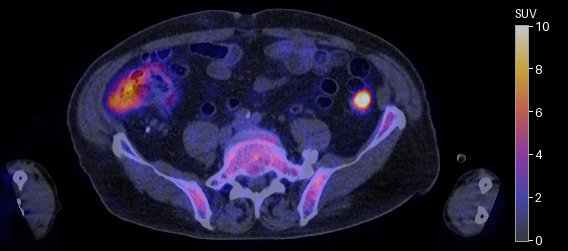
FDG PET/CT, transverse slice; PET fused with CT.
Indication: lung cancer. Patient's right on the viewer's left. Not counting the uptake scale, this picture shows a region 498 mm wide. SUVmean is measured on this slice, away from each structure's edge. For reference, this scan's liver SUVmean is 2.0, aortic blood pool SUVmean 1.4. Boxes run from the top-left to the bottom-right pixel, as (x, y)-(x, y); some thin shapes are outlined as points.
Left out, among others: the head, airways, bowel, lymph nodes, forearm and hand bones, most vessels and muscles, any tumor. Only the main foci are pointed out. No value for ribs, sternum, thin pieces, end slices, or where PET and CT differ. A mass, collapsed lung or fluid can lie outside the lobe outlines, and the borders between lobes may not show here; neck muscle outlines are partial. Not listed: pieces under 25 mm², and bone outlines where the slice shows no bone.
The slice passes through the pelvis.
[{"structure": "left common iliac artery", "location": "(249, 112)-(260, 123)"}, {"structure": "right common iliac artery", "location": "(234, 109)-(250, 120)"}, {"structure": "left common iliac vein", "location": "(235, 121)-(254, 129)"}, {"structure": "right common iliac vein", "location": "(218, 126)-(231, 145)"}, {"structure": "left deep back muscles", "location": "(264, 198)-(294, 228)", "uptake": "SUVmean 0.9"}, {"structure": "right deep back muscles", "location": "(215, 198)-(251, 231)", "uptake": "SUVmean 1.0"}, {"structure": "left gluteus maximus", "location": "(326, 200)-(351, 214)"}, {"structure": "left gluteus medius", "location": "outline (395, 130) (396, 145) (384, 165) (348, 194) (339, 199) (323, 199) (324, 190) (338, 172) (359, 163)", "uptake": "SUVmean 0.8"}, {"structure": "right gluteus medius", "location": "outline (123, 159) (145, 167) (176, 187) (187, 196) (190, 208) (181, 208) (138, 188) (121, 169)", "uptake": "SUVmean 0.9"}, {"structure": "left psoas", "location": "(291, 118)-(328, 148)", "uptake": "SUVmean 1.1"}, {"structure": "left iliacus", "location": "(321, 155)-(347, 165)"}, {"structure": "right psoas", "location": "(184, 123)-(217, 160)", "uptake": "SUVmean 1.1"}, {"structure": "right iliacus", "location": "(155, 161)-(190, 177)"}, {"structure": "left ilium", "location": "outline (386, 106) (396, 106) (404, 113) (404, 126) (392, 129) (356, 162) (335, 169) (320, 190) (316, 214) (305, 225) (300, 225) (297, 207) (315, 172) (320, 167) (331, 169) (356, 158) (377, 134)", "uptake": "SUVmean 3.1"}, {"structure": "right ilium", "location": "outline (117, 132) (125, 135) (134, 151) (147, 163) (154, 164) (167, 175) (194, 181) (199, 186) (211, 212) (211, 229) (195, 219) (194, 206) (179, 186) (143, 163) (112, 151)", "uptake": "SUVmean 2.7"}, {"structure": "sacrum", "location": "(301, 167)-(313, 177)"}, {"structure": "vertebra", "location": "outline (254, 139) (270, 143) (276, 147) (280, 155) (295, 166) (303, 165) (303, 152) (314, 155) (314, 162) (311, 163) (311, 166) (306, 166) (300, 173) (302, 178) (291, 180) (283, 175) (278, 175) (274, 169) (269, 169) (256, 177) (240, 172) (234, 176) (233, 182) (239, 186) (240, 191) (250, 190) (255, 198) (260, 198) (268, 190) (276, 187) (276, 191) (264, 195) (260, 200) (257, 215) (255, 214) (255, 203) (250, 197) (247, 195) (234, 197) (237, 187) (233, 183) (224, 182) (220, 188) (206, 185) (208, 179) (223, 168) (231, 147)", "uptake": "SUVmean 3.6"}]
There is increased uptake outside the named organs at (107, 65)-(149, 111) and (353, 88)-(371, 110) (brightest of these: peak above SUV 10, the top of the scale).